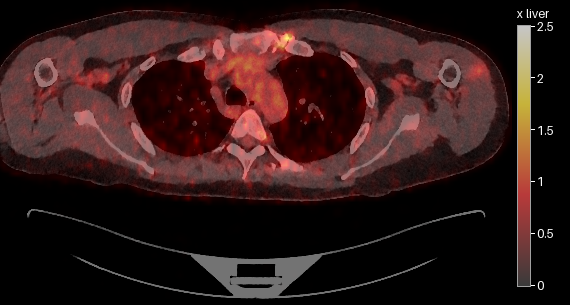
FDG PET/CT, axial slice; fused image.
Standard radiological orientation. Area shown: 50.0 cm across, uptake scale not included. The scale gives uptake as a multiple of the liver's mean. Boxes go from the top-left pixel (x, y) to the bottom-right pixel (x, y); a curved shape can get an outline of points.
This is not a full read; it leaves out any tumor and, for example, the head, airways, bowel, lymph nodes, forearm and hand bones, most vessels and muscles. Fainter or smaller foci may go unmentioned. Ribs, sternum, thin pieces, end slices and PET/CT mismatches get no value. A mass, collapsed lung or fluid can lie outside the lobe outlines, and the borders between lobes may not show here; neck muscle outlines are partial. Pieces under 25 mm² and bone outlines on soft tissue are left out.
Thoracic level.
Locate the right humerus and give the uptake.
At (34, 58) to (57, 86); about 0.3 x liver.
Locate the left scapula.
Outline (407, 115) (418, 115) (418, 126) (415, 129) (402, 130) (380, 157) (342, 178) (351, 168) (360, 167) (375, 158) (390, 143) (401, 126) (402, 119).
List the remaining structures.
Right ribs: (178, 46) to (207, 61) and (140, 57) to (154, 68) and (121, 83) to (131, 105) and (131, 123) to (154, 153)
Right clavicle: (212, 39) to (223, 57)
Right paraspinal muscles: (209, 157) to (240, 178); about 0.4 x liver
Upper lobe of the right lung: (132, 59) to (232, 155); about 0.3 x liver
Upper lobe of the left lung: (276, 53) to (366, 149); about 0.2 x liver
Lower lobe of the left lung: (270, 124) to (338, 163); about 0.3 x liver
Right scapula: outline (84, 110) (91, 111) (95, 123) (115, 147) (130, 158) (145, 162) (152, 172) (123, 157) (107, 143) (95, 127) (78, 124) (75, 111)
Sternum: (225, 31) to (274, 52)
Vertebrae (parts of two levels): (232, 111) to (266, 140) and (229, 144) to (240, 150) and (252, 145) to (264, 150) and outline (227, 148) (241, 153) (264, 152) (251, 162) (248, 172) (242, 180) (244, 168) (239, 159) and (269, 162) to (275, 169); about 0.8 x liver
Left paraspinal muscles: (251, 160) to (283, 181); about 0.4 x liver
Aorta: (233, 65) to (287, 123); about 0.9 x liver
Left humerus: (439, 59) to (461, 86); about 0.2 x liver
Left ribs: (285, 36) to (313, 55) and (340, 51) to (356, 65) and (365, 88) to (374, 107) and (351, 123) to (368, 153) and (269, 147) to (303, 171)